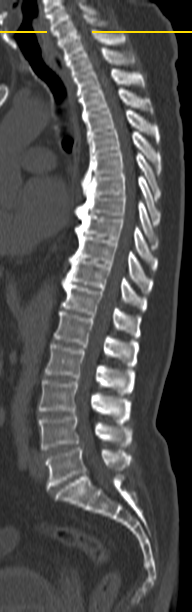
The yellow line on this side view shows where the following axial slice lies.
The line runs through the body of C6.
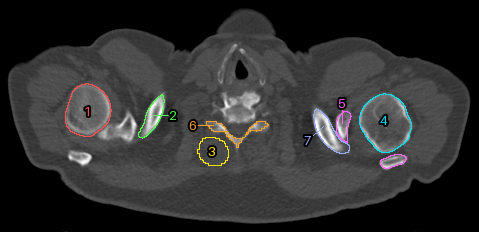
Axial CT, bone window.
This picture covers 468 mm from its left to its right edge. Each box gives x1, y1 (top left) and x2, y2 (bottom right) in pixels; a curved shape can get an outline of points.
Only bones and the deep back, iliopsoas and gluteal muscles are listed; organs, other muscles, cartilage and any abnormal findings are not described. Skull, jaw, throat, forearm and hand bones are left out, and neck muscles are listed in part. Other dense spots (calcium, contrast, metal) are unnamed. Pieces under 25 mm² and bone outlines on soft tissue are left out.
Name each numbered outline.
1: right humerus
2: right clavicle
3: right deep back muscles (part)
4: left humerus
5: left scapula
6: C7 vertebra
7: left clavicle
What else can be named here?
C6 vertebra: x1=211 y1=92 x2=261 y2=122
Right scapula: x1=94 y1=110 x2=136 y2=143 and x1=68 y1=150 x2=91 y2=165
Left deep back muscles (part): x1=245 y1=135 x2=273 y2=167